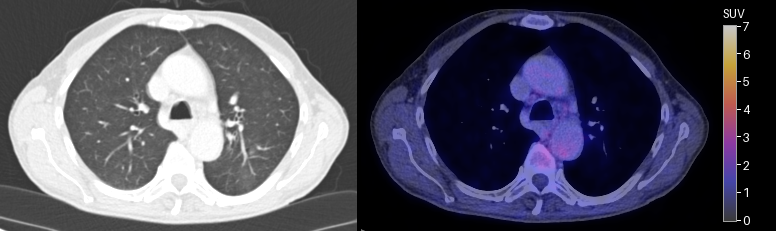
[18F]FDG PET/CT, axial view (lung window); CT on the left, PET fused with CT on the right.
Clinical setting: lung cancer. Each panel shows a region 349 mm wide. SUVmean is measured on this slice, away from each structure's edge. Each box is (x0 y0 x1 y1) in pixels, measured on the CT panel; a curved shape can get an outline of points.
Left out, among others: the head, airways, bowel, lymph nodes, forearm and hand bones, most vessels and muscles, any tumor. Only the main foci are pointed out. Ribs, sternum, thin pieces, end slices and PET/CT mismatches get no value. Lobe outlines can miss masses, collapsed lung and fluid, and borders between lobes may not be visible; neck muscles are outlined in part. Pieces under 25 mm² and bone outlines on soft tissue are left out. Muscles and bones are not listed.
The slice passes through the chest.
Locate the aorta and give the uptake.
At (162 55 207 96) and (189 120 222 160); mean SUV 1.6.
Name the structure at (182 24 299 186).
Upper lobe of the left lung, mean SUV 0.4.
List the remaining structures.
Upper lobe of the right lung: (63 24 185 189); mean SUV 0.4
Lower lobe of the left lung: outline 203,161 213,163 214,174 228,183 258,186 234,196 220,193 206,179